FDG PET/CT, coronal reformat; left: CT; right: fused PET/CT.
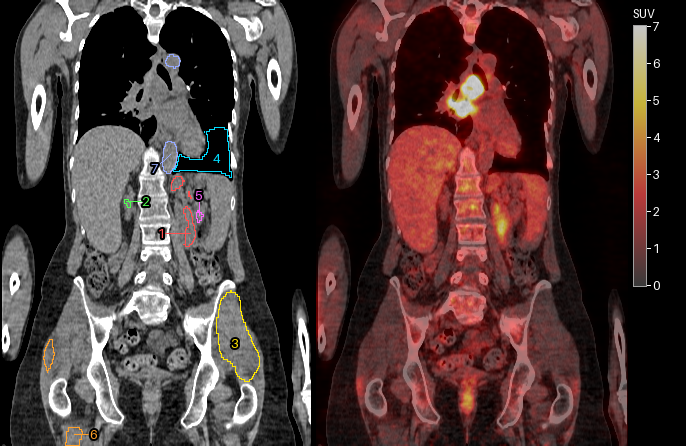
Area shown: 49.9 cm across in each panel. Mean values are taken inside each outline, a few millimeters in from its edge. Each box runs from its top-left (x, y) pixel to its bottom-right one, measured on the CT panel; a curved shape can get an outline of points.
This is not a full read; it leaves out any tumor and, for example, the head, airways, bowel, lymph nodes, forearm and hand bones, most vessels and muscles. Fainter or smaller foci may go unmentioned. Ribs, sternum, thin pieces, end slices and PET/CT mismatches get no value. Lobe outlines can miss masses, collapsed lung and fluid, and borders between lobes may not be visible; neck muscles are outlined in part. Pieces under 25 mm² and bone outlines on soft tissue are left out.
The plane lies in the middle of the trunk.
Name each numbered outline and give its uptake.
1: left kidney
2: right kidney
3: left gluteus medius, SUVmean about 0.7
4: left lower lobe, SUVmean about 0.5, well below the liver
5: pancreas
6: right gluteus maximus, SUVmean about 0.7
7: aorta, SUVmean about 1.8, below the liver
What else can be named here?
Right adrenal gland: (133, 165) to (138, 173)
Liver: (72, 126) to (144, 252); SUVmean about 2.5
Right lower lobe: (77, 73) to (154, 143) and (125, 101) to (130, 104); SUVmean about 0.6, well below the liver
Left upper lobe: (159, 7) to (234, 132); SUVmean about 0.4, well below the liver
Right upper lobe: (79, 7) to (156, 98); SUVmean about 0.6, well below the liver
Spleen: (196, 174) to (229, 248); SUVmean about 2.4, similar to the liver
Stomach: (190, 178) to (204, 186)
Myocardium: (178, 122) to (207, 156); SUVmean about 2.1, below the liver
Left atrium: (155, 103) to (185, 134); SUVmean about 1.9, below the liver
Left ventricle: (182, 126) to (196, 145)
Pulmonary artery: (173, 79) to (184, 93); SUVmean about 1.6, below the liver
Right deep back muscles: (138, 0) to (143, 1)
Left gluteus maximus: (227, 437) to (237, 445) and (257, 364) to (260, 376)
Right gluteus medius: (51, 287) to (84, 378); SUVmean about 0.7
Left gluteus minimus: (218, 358) to (224, 364)
Right gluteus minimus: (86, 337) to (88, 346)
Left psoas: (171, 219) to (192, 289); SUVmean about 1.0
Left iliacus: (193, 300) to (212, 316)
Right psoas: (118, 223) to (138, 286); SUVmean about 0.8
Right iliacus: (87, 300) to (111, 316); SUVmean about 1.1
Left ilium, acetabulum and ischium: outline (227, 279) (234, 283) (234, 288) (230, 288) (220, 298) (210, 328) (210, 353) (213, 363) (217, 367) (217, 379) (211, 391) (205, 397) (205, 408) (199, 423) (185, 428) (181, 424) (181, 418) (190, 406) (197, 365) (200, 363) (200, 356) (202, 355) (194, 342) (194, 337) (188, 331) (188, 320) (207, 319) (211, 316) (219, 289); SUVmean about 1.4
Right ilium, acetabulum and ischium: outline (77, 275) (81, 279) (85, 301) (91, 314) (97, 319) (105, 319) (107, 317) (111, 322) (106, 342) (100, 353) (107, 379) (109, 380) (112, 400) (123, 416) (120, 424) (110, 423) (102, 417) (96, 404) (96, 390) (86, 376) (86, 369) (92, 353) (91, 328) (80, 290) (73, 282) (74, 277); SUVmean about 1.4
Sacrum: (126, 289) to (169, 323); SUVmean about 2.1
Left femur: (232, 384) to (256, 423) and (227, 424) to (230, 428); SUVmean about 0.5
Right femur: (48, 379) to (70, 417); SUVmean about 0.6
Left humerus: (267, 58) to (280, 100); SUVmean about 0.8
Right humerus: (31, 84) to (45, 130); SUVmean about 1.2
Left scapula: (234, 15) to (261, 40) and (256, 0) to (273, 5); SUVmean about 1.6
Right scapula: outline (56, 0) (68, 0) (67, 5) (73, 15) (86, 13) (86, 16) (77, 18) (72, 22) (70, 40) (62, 40) (60, 36) (60, 32) (65, 32) (68, 27) (68, 17) (63, 7); SUVmean about 1.3
Vertebrae (parts of 10 levels): outline (131, 0) (140, 2) (143, 6) (149, 6) (148, 14) (151, 17) (156, 17) (159, 14) (159, 6) (165, 6) (166, 4) (167, 6) (170, 4) (170, 6) (163, 15) (163, 23) (145, 21) (146, 15) (144, 11) (132, 6) and (146, 24) to (161, 40) and (150, 39) to (156, 42) and (146, 148) to (155, 155) and (141, 156) to (160, 173) and (139, 176) to (165, 196) and (138, 199) to (168, 218) and (140, 223) to (168, 243) and (141, 247) to (169, 259) and (135, 272) to (145, 282) and (163, 274) to (170, 284) and (147, 285) to (153, 288); SUVmean about 2.7
Right ribs: (89, 15) to (97, 27) and (79, 39) to (83, 51) and (75, 62) to (79, 72) and (75, 82) to (78, 93) and (75, 107) to (79, 119) and (73, 131) to (76, 143) and (69, 157) to (72, 170) and (72, 189) to (74, 201) and (80, 227) to (83, 233)
Left ribs: (173, 4) to (176, 8) and (179, 4) to (185, 6) and (197, 7) to (211, 18) and (221, 28) to (229, 40) and (230, 52) to (234, 61) and (232, 71) to (236, 81) and (233, 90) to (236, 100) and (232, 111) to (235, 125) and (228, 126) to (231, 141) and (230, 152) to (235, 168) and (230, 197) to (234, 209)
Increased uptake in or close to the left kidney lies at (179, 204) to (182, 213) and (180, 217) to (189, 235); highest among them: peak SUV 6.0 in this picture.
Increased uptake in the chest, near the midline, next to the right lower lobe covers (130, 75) to (168, 117) (peak over SUV 7, where the scale ends). Focal uptake in the chest, left of the midline, next to the pulmonary artery, at (171, 75) to (173, 78): peak SUV 3.5 in this picture.
There is also increased uptake at (147, 395) to (154, 404) (peak SUV 4.6 in this picture), outside the named organs.